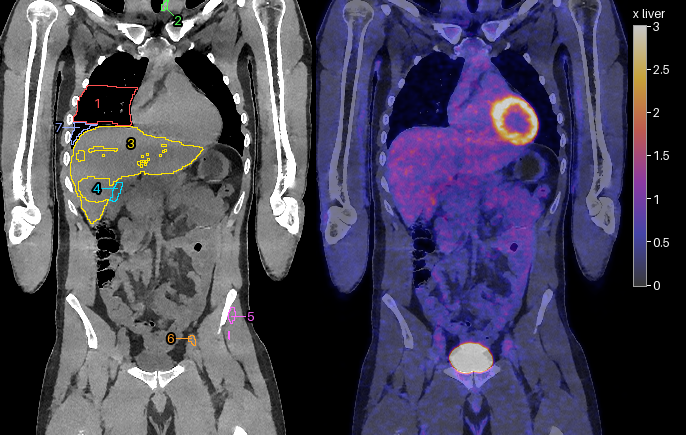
FDG PET/CT, coronal slice; left: CT; right: fused PET/CT.
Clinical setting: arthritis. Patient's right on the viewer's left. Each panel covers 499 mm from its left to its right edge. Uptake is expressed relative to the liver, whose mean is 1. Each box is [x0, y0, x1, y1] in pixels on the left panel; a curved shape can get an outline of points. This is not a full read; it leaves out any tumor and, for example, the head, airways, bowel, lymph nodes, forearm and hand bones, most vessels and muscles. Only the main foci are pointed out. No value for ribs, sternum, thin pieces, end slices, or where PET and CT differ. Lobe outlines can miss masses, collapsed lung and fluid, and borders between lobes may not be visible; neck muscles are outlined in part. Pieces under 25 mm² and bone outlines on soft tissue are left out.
The plane lies in the front part of the trunk.
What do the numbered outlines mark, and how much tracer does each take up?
1: right middle lobe, mean uptake 0.2 times the liver's
2: left thyroid lobe
3: liver, here 1.0 times the whole liver's mean
4: gallbladder
5: left gluteus minimus
6: left external iliac or femoral artery
7: right lower lobe
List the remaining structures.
Urinary bladder: [135, 349, 173, 369]; peak above 3 times the liver's mean, the top of the scale
Left lower lobe: [230, 142, 242, 151]
Left upper lobe: outline 186,51 198,51 206,55 220,70 221,78 233,97 235,110 240,115 239,129 243,135 242,144 234,141 229,143 228,141 219,140 224,128 224,120 219,107 210,99 206,91 194,83 175,59; mean uptake 0.2 times the liver's
Right upper lobe: [88, 51, 146, 86]; mean uptake 0.2 times the liver's
Pancreas: [126, 171, 185, 211]; mean uptake 0.7 times the liver's
Stomach: [197, 147, 228, 181]; mean uptake 0.2 times the liver's
Right thyroid lobe: [142, 0, 154, 16]
Myocardium: outline 193,92 198,92 208,97 217,107 220,114 221,128 217,138 211,143 197,143 195,140 188,138 178,124 178,107 183,97; mean uptake 2.9 times the liver's
Right atrium: [131, 82, 151, 125]; mean uptake 0.8 times the liver's
Left ventricle: [188, 99, 217, 139]; mean uptake 1.4 times the liver's
Right ventricle: [149, 75, 195, 140]; mean uptake 0.9 times the liver's
Right external iliac artery: [117, 327, 125, 340]
Left external iliac or femoral vein: [186, 342, 194, 358]
Right external iliac or femoral vein: [121, 337, 128, 356]; mean uptake 0.8 times the liver's
Left gluteus medius: [232, 320, 248, 345]; mean uptake 0.2 times the liver's
Right gluteus medius: [62, 320, 74, 358]; mean uptake 0.3 times the liver's
Right gluteus minimus: [70, 309, 84, 349]; mean uptake 0.2 times the liver's
Left iliopsoas: [196, 301, 224, 385]; mean uptake 0.3 times the liver's
Right iliopsoas: [87, 311, 118, 400]; mean uptake 0.3 times the liver's
Left pubic bone: [158, 365, 183, 386]; mean uptake 0.7 times the liver's
Left ilium: outline 232,287 235,289 235,296 228,307 228,313 219,331 226,295; mean uptake 0.4 times the liver's
Right ilium: outline 68,294 76,297 80,308 87,317 95,336 95,346 89,345 81,317 65,298; mean uptake 0.3 times the liver's
Right pubic bone: [128, 366, 155, 388]; mean uptake 0.8 times the liver's
Left clavicle: [166, 19, 193, 39] and [204, 0, 220, 13]; mean uptake 0.6 times the liver's
Right clavicle: [118, 22, 144, 43] and [71, 0, 101, 14]; mean uptake 0.6 times the liver's
Left femur: [233, 425, 247, 434]
Right femur: [79, 432, 85, 434]
Left humerus: outline 252,0 284,0 284,13 282,14 279,34 282,88 284,89 282,90 284,91 282,98 284,99 285,129 295,162 295,171 291,185 288,185 281,195 284,200 284,210 277,214 274,214 271,206 271,194 278,176 278,156 271,106 271,87 269,86 262,30 253,9; mean uptake 0.2 times the liver's
Right humerus: outline 32,0 50,0 57,10 56,16 48,29 46,39 37,102 36,124 34,125 33,148 31,149 31,163 29,164 29,189 31,190 31,198 39,211 39,218 36,223 30,223 23,219 21,209 25,204 24,201 15,196 13,189 16,149 21,136 21,126 23,125 25,76 30,53 30,41 32,40 32,25 27,16 27,7; mean uptake 0.2 times the liver's
Left scapula: [238, 0, 244, 5]
Right scapula: [65, 0, 73, 13]
Sternum: [138, 37, 172, 55]
Right ribs: [119, 45, 123, 50] and [98, 56, 105, 64] and [83, 79, 88, 86] and [72, 96, 78, 104] and [68, 115, 72, 124] and [65, 132, 69, 143] and [63, 152, 68, 165] and [65, 177, 72, 191] and [68, 200, 76, 214]
Left ribs: [207, 54, 213, 63] and [222, 76, 227, 84] and [233, 94, 238, 103] and [241, 114, 245, 123] and [244, 135, 248, 146] and [244, 159, 248, 174] and [233, 192, 243, 213]